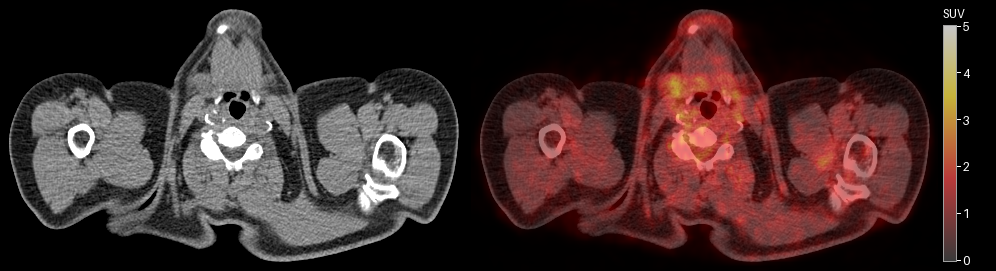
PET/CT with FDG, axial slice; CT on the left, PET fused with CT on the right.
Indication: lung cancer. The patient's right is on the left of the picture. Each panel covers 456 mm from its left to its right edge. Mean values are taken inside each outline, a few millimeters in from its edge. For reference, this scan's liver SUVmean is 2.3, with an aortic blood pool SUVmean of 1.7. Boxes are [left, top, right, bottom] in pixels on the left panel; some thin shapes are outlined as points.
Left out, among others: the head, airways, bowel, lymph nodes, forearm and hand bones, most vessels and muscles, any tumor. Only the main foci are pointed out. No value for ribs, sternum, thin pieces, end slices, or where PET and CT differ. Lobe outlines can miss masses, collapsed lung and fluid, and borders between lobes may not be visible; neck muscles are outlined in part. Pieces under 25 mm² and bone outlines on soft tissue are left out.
The slice passes through the middle of the neck.
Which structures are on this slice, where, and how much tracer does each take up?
On this slice:
- Left clavicle: [359, 191, 369, 209]
- Left humerus: [371, 134, 405, 182]; SUVmean 1.2
- Right humerus: [68, 123, 93, 157]; SUVmean 1.0
- Left scapula: [363, 175, 398, 201]; SUVmean 1.3
- Cervical vertebrae (parts of two levels): [216, 127, 245, 145] and [201, 131, 212, 151] and outline 210,141 230,163 240,160 247,149 255,143 262,147 262,153 259,157 252,159 246,157 240,163 233,165 227,163 222,157 209,156 207,147 and [226, 163, 240, 170]; SUVmean 1.8